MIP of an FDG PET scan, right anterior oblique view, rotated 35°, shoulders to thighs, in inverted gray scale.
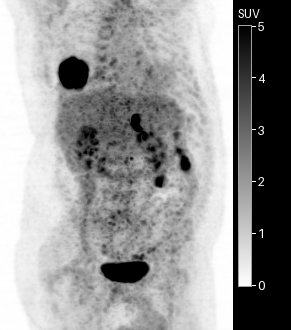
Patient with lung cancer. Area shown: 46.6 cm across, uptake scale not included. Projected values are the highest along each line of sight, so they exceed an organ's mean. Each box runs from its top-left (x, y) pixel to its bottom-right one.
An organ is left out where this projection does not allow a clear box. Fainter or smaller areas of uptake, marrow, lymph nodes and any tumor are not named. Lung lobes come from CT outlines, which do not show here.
The liver is at (55, 85) to (178, 180), projected value about SUV 2.9. The left kidney is at (130, 119) to (172, 179), peak above SUV 5, the top of the scale. Right kidney (68, 120) to (106, 179): peak above SUV 5, the top of the scale. The urinary bladder is at (99, 259) to (152, 284), peak above SUV 5, the top of the scale.
Increased uptake in the chest, right of the midline covers (56, 55) to (89, 92) (peak above SUV 5, the top of the scale). Focal uptake over the left adrenal gland, at (141, 135) to (146, 140): peak above SUV 5, the top of the scale. There is a focus of increased uptake in the chest, near the midline (peak SUV 3.8 in this picture), at (108, 58) to (117, 66). A focus of increased uptake lies in the chest, right of the midline, at (93, 71) to (101, 80); peak SUV 3.6 in this picture.
Further areas of uptake project over the abdomen or pelvis at (174, 146) to (191, 171), (154, 175) to (164, 188) and (97, 167) to (106, 173); highest among them: peak above SUV 5, the top of the scale.